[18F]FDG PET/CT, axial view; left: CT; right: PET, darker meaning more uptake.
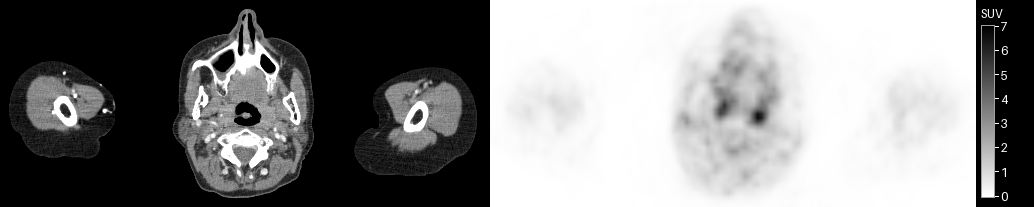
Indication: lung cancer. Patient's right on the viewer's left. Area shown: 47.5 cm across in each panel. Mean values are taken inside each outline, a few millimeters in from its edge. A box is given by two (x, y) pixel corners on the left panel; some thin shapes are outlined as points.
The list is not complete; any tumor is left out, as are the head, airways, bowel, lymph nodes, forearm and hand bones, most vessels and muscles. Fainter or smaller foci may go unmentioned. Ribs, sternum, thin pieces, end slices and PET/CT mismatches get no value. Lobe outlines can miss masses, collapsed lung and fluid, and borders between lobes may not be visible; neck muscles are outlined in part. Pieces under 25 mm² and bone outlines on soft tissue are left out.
Level of the upper cervical spine.
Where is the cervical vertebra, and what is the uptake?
At (218, 129)-(272, 167); SUVmean about 1.6.
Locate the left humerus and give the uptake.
At (404, 100)-(428, 132); SUVmean about 0.6.
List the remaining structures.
Right humerus: (53, 95)-(76, 126); SUVmean about 0.8
A focus of increased uptake lies at the level of the upper neck, left of the midline, in front of the spine, at (259, 94)-(284, 126); peak SUV 6.6 in this picture. Focal uptake at the level of the upper neck, near the midline, in front of the spine, at (224, 87)-(247, 119): peak SUV 5.6 in this picture. Focal uptake at the level of the upper neck, over 4 cm in front of the spine, near the midline, at (241, 64)-(252, 75): peak SUV 3.3 in this picture. A focus of increased uptake lies at the level of the upper neck, over 4 cm in front of the spine, near the midline, at (233, 62)-(239, 69); peak SUV 3.1 in this picture.